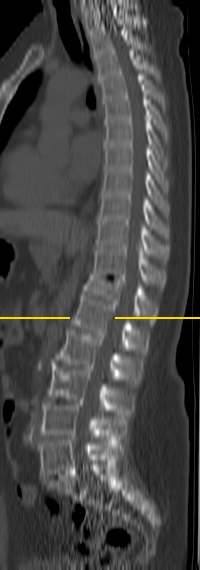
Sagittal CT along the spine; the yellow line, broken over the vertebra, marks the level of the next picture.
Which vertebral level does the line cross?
The line crosses the L1 vertebral body.
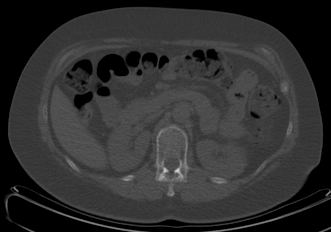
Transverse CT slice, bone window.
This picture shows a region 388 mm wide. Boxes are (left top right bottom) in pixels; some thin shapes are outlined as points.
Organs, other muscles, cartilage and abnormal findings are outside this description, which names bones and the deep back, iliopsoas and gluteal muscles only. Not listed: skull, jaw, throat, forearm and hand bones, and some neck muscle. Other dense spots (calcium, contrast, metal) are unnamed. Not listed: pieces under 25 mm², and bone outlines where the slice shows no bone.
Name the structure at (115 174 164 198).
Right paraspinal muscles.
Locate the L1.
At (155 125 189 181).
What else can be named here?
Part of T12: (167 176 180 196) and (160 175 168 180)
Left ribs: (283 87 287 91) and (287 123 291 134) and (256 161 266 172) and (211 178 226 183)
Right ribs: (43 106 46 119) and (65 157 77 170) and (121 175 133 180)
Left paraspinal muscles: (177 175 224 201)